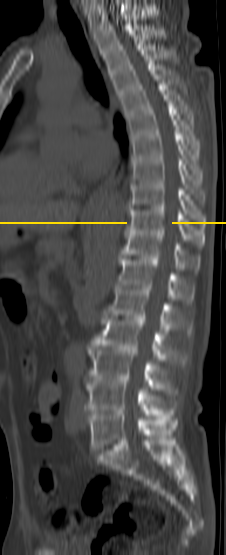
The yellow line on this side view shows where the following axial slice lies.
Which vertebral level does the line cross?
The line crosses the T10 vertebral body.
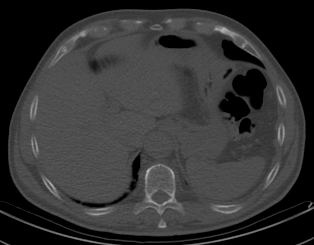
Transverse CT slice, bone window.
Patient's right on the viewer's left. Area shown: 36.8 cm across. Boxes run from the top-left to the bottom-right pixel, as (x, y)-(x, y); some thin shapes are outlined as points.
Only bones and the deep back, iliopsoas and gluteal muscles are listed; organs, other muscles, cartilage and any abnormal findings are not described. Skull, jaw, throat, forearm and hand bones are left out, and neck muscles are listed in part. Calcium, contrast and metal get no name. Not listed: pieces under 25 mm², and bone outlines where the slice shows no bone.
Labeled structures:
Part of T9: (158, 220)-(165, 227)
T10 vertebra: (133, 164)-(183, 214)
Left 6th rib: (246, 45)-(260, 58)
Left 7th rib: (276, 86)-(285, 107)
Left 8th rib: (278, 125)-(284, 145)
Left 9th rib: (263, 164)-(278, 189)
Left 10th rib: (211, 205)-(240, 213)
Right 6th rib: (49, 46)-(67, 67)
Right 7th rib: (30, 97)-(37, 120)
Right 8th rib: (31, 138)-(38, 157)
Right 9th rib: (43, 177)-(60, 199)
Right 10th rib: (87, 207)-(114, 214)
Left deep back muscles: (166, 208)-(210, 225)
Right deep back muscles: (114, 210)-(156, 225)